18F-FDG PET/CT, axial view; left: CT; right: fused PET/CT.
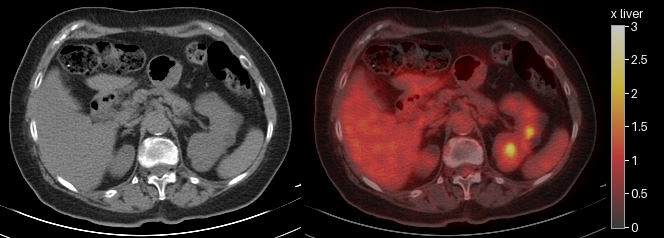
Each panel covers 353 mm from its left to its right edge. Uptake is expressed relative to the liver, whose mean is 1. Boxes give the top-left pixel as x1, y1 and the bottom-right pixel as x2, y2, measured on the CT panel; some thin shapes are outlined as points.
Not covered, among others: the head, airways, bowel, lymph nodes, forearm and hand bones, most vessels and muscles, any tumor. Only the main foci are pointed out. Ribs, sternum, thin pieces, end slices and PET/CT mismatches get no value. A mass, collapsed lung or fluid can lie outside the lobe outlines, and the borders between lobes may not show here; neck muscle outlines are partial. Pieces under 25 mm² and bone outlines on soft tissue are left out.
Abdomen.
Left adrenal gland at x1=174 y1=117 x2=187 y2=125. Right adrenal gland at x1=121 y1=127 x2=132 y2=135. Left kidney, x1=187 y1=94 x2=241 y2=171, mean uptake 1.2 times the liver's. Right kidney, x1=111 y1=145 x2=134 y2=176, mean uptake 0.7 times the liver's. Liver, x1=36 y1=68 x2=118 y2=189 and x1=86 y1=73 x2=132 y2=93, here 1.0 times the whole liver's mean. The pancreas is at outline 141,89 169,91 186,100 191,105 191,111 188,115 176,112 160,93 148,94 141,102 133,106 129,104 128,109 125,104 133,98 135,91, mean uptake 0.5 times the liver's. Spleen x1=216 y1=128 x2=263 y2=177: mean uptake 0.7 times the liver's. Stomach x1=147 y1=54 x2=181 y2=89: mean uptake 0.5 times the liver's. The aorta is at x1=143 y1=112 x2=169 y2=134, mean uptake 0.8 times the liver's. Inferior vena cava: x1=125 y1=119 x2=137 y2=126. Portal and splenic vein: x1=114 y1=110 x2=127 y2=120. Left deep back muscles, x1=166 y1=181 x2=210 y2=205, mean uptake 0.3 times the liver's. Right deep back muscles x1=109 y1=186 x2=155 y2=210: mean uptake 0.3 times the liver's. Vertebrae (parts of two levels) at x1=145 y1=138 x2=177 y2=164 and x1=139 y1=154 x2=165 y2=167 and x1=170 y1=173 x2=175 y2=181 and x1=148 y1=175 x2=172 y2=199. Right ribs: x1=34 y1=73 x2=41 y2=87 and x1=31 y1=121 x2=36 y2=139 and x1=58 y1=177 x2=75 y2=191 and x1=132 y1=177 x2=137 y2=182 and x1=105 y1=190 x2=116 y2=196. Left ribs at x1=240 y1=56 x2=250 y2=67 and x1=259 y1=82 x2=264 y2=94 and x1=267 y1=122 x2=272 y2=138 and x1=229 y1=173 x2=246 y2=184 and x1=189 y1=177 x2=198 y2=182.
Increased uptake in or close to the left kidney lies at x1=202 y1=145 x2=208 y2=153 and x1=223 y1=130 x2=226 y2=134; highest among them: peak uptake 2.7 times the liver's mean.